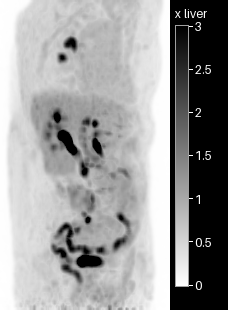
MIP of an FDG PET scan, right anterior oblique view, rotated 60°, shoulders to thighs, in inverted gray scale.
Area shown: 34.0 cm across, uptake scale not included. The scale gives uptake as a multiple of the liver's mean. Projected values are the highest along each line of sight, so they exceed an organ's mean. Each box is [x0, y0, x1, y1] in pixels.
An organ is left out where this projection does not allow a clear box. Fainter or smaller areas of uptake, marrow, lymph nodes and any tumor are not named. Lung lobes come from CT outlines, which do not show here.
Visible uptake, head to foot:
- Liver: [29, 89, 135, 193]; around 1.0 on the scale as projected
- Right kidney: [37, 102, 73, 155]; peak above the display maximum of 3 x liver
- Left kidney: [73, 112, 107, 170]; peak above the display maximum of 3 x liver
- Bladder: [61, 252, 116, 283]; peak above the display maximum of 3 x liver
A focus of increased uptake lies over the right iliopsoas muscle, at [79, 162, 89, 178]; peak above the display maximum of 3 x liver. Focal uptake in the right lung field, in or next to the upper lobe of the right lung, at [63, 37, 77, 52]: peak above the display maximum of 3 x liver. There is a focus of increased uptake over the spine (peak above the display maximum of 3 x liver), at [58, 54, 66, 60].
Further increased uptake at [112, 237, 126, 250], [117, 212, 129, 227], [95, 247, 105, 253] and [84, 217, 91, 223] (brightest of these: peak above the display maximum of 3 x liver) lies outside the named organs, though on this projection it may overlap them. There is also increased uptake at [56, 222, 92, 254] on this projection (peak above the display maximum of 3 x liver).